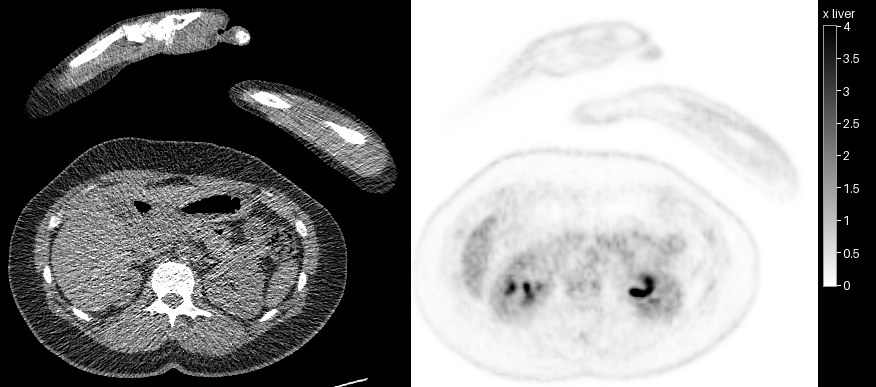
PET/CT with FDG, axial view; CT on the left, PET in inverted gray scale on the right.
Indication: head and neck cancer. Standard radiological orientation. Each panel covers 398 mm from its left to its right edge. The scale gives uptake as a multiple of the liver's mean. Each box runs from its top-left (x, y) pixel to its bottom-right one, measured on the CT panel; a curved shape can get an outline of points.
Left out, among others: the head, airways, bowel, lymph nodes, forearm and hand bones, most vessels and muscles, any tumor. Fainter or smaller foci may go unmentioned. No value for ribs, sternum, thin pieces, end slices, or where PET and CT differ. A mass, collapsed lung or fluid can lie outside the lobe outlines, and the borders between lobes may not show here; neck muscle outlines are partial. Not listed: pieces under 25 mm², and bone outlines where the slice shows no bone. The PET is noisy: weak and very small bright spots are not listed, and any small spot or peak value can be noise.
Abdomen.
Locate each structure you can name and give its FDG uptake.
| Structure | Location | Uptake |
|---|---|---|
| gallbladder | (111, 203) to (132, 224) | about 0.2 x liver |
| left kidney | (202, 268) to (261, 318) | about 1.9 x liver |
| right kidney | (118, 274) to (138, 299) | - |
| liver | (50, 183) to (220, 313) | here 0.7 times the whole liver's mean away from the focus |
| pancreas | (144, 216) to (210, 241) | about 0.5 x liver |
| spleen | (264, 260) to (296, 308) | - |
| stomach with its contents | (159, 194) to (252, 224) | about 0.1 x liver |
| aorta | (174, 246) to (190, 261) | - |
| IVC | (138, 240) to (163, 259) | about 0.8 x liver |
| left paraspinal muscles | (177, 318) to (239, 354) | about 0.3 x liver |
| right paraspinal muscles | (103, 317) to (168, 349) | about 0.3 x liver |
| left psoas muscle | (195, 286) to (199, 299) | - |
| right psoas muscle | (143, 283) to (151, 299) | - |
| vertebra | (145, 263) to (210, 323) | about 1.0 x liver |
| right ribs | (50, 217) to (58, 226) and (44, 267) to (50, 282) and (74, 309) to (88, 320) | - |
| left ribs | (299, 226) to (306, 235) and (299, 273) to (305, 289) and (261, 310) to (274, 320) | - |
Increased uptake in or close to the left kidney lies at (218, 274) to (244, 298) and (238, 299) to (247, 302); brightest of these: peak above the display maximum of 4 x liver. Increased uptake in or close to the right kidney lies at (111, 281) to (123, 303) and (125, 284) to (131, 290); highest among them: peak above the display maximum of 4 x liver.
A focus of increased uptake lies over the liver, at (93, 277) to (105, 295); peak above the display maximum of 4 x liver.